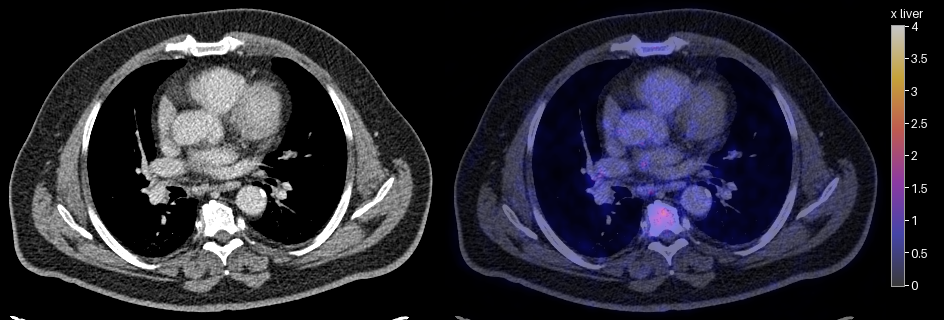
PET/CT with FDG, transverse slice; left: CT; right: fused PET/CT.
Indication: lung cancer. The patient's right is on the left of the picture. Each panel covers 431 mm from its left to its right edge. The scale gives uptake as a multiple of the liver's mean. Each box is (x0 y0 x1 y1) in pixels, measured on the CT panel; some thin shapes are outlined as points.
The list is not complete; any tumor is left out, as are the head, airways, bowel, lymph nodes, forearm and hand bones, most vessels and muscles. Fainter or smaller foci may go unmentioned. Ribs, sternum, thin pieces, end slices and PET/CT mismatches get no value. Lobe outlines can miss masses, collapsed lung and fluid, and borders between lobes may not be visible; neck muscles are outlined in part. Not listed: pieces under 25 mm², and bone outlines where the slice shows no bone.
Thoracic level.
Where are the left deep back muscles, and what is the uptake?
At (229 249 267 274); mean uptake 0.2 times the liver's.
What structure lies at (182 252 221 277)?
Right deep back muscles, mean uptake 0.3 times the liver's.
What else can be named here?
Right scapula: (58 205 91 237)
Right atrium: (155 99 174 137); mean uptake 0.5 times the liver's
Left lower lobe: (251 181 339 245); mean uptake 0.3 times the liver's
Right upper lobe: (88 164 145 226) and (111 61 184 95); mean uptake 0.2 times the liver's
Left atrium: (192 145 234 175); mean uptake 0.5 times the liver's
Sternum: (192 40 226 55)
Right ventricle: (180 65 247 112); mean uptake 0.6 times the liver's
Left scapula: (353 178 392 216)
Right ribs: (81 107 97 152) and outline 89,212 96,216 108,234 126,252 136,256 138,261 157,266 143,268 121,257 101,237 and (197 223 200 234)
Left upper lobe: (265 58 345 197); mean uptake 0.2 times the liver's
Vertebra: (203 202 236 235) and outline 235,239 239,239 242,243 235,246 225,256 225,263 216,252 203,248 208,242 215,246 227,246; mean uptake 1.2 times the liver's
Left ribs: (331 92 351 138) and outline 348,190 350,194 344,214 333,231 318,246 299,255 292,254 291,252 298,252 314,243 315,238 331,221
Myocardium: (225 81 282 144); mean uptake 0.3 times the liver's
Right middle lobe: (88 85 157 197); mean uptake 0.2 times the liver's
Right lower lobe: (108 198 196 257); mean uptake 0.3 times the liver's
Aorta: (171 110 217 144) and (235 185 265 215); mean uptake 0.6 times the liver's